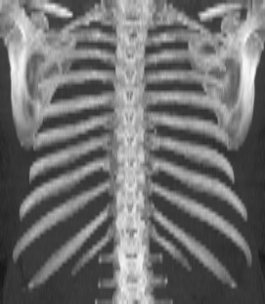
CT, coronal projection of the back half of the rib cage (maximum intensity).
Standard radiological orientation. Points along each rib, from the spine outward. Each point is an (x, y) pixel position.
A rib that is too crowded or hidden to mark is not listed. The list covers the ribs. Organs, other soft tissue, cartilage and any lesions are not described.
Right rib 1: (104, 11) (82, 25)
Left rib 1: (163, 11) (183, 14)
Right rib 2: (103, 20) (61, 30)
Left rib 2: (161, 21)
Right rib 3: (102, 37) (81, 35)
Left rib 3: (160, 37) (181, 35)
Right rib 4: (101, 55) (80, 51)
Left rib 4: (159, 56) (180, 55)
Right rib 5: (100, 74) (79, 76)
Left rib 5: (158, 76) (179, 76)
Right rib 6: (100, 101) (79, 103) (58, 108)
Left rib 6: (158, 97) (179, 97) (200, 100)
Right rib 7: (100, 122) (80, 126) (59, 133)
Left rib 7: (158, 119) (179, 122) (200, 126)
Right rib 8: (101, 141) (80, 150) (59, 158)
Left rib 8: (159, 141) (180, 147) (201, 153)
Right rib 9: (101, 164) (80, 173) (59, 185)
Left rib 9: (159, 164) (180, 174) (201, 183)
Right rib 10: (101, 188) (80, 199) (59, 213)
Left rib 10: (159, 190) (180, 201) (201, 212)
Right rib 11: (101, 217) (81, 237) (60, 256)
Left rib 11: (159, 217) (181, 236) (202, 254)
Right rib 12: (102, 243) (81, 262)
Left rib 12: (160, 241) (181, 257)